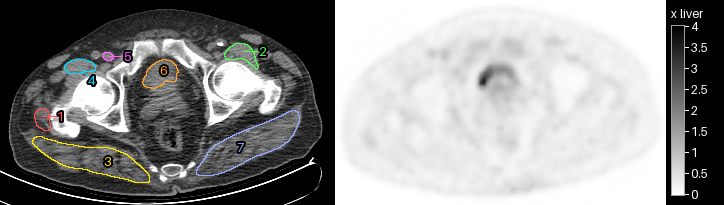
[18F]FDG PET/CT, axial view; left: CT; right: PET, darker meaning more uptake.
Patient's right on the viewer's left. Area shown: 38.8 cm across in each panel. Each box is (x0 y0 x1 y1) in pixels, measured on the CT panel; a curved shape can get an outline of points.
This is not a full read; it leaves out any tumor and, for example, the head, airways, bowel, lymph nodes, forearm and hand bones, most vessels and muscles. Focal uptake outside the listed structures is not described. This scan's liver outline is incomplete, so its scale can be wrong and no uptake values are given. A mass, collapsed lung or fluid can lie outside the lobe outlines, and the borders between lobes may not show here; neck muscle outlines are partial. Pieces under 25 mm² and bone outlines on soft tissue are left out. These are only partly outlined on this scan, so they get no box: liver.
Pelvic level.
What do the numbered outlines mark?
1: right gluteus medius
2: left iliopsoas
3: right gluteus maximus
4: right iliopsoas
5: right femoral vein
6: urinary bladder
7: left gluteus maximus
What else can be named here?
Left femoral artery: (216 39 225 45)
Right femoral artery: (91 51 99 58)
Left femoral vein: (206 42 215 50)
Left hip bone: outline 167,39 182,40 193,53 219,68 209,74 207,82 221,94 239,101 240,105 224,119 209,125 210,106 202,70 199,66 187,67 170,54 164,47
Right ilium, acetabulum and superior pubic ramus: outline 140,41 152,43 145,50 139,66 123,82 122,115 127,130 114,131 89,120 91,114 106,107 115,90 116,86 106,78 106,73 126,60 135,42
Sacrum: (160 162 194 180) and (150 166 157 171)
Left femur: (213 61 279 111)
Right femur: (51 76 113 136)